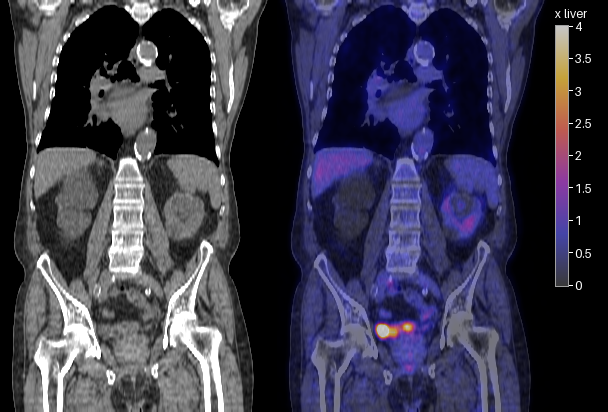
PET/CT with FDG, coronal reformat; left: CT; right: fused PET/CT.
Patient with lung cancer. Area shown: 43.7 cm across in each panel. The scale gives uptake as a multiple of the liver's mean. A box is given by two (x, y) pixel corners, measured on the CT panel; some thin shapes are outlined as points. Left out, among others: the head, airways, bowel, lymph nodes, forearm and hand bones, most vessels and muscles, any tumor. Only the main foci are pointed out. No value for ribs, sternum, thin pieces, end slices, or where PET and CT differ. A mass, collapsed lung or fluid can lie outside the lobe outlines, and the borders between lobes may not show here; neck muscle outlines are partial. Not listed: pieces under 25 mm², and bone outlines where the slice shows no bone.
The plane lies in the back part of the trunk.
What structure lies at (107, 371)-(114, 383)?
Right inferior pubic (ischiopubic) ramus and ischium.
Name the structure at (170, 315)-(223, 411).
Left femur, mean uptake 0.1 times the liver's.
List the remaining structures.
Left iliopsoas: outline (193, 253) (199, 253) (200, 256) (200, 261) (195, 271) (183, 286) (179, 286) (172, 293) (172, 296) (167, 296) (165, 292) (166, 281) (187, 264); mean uptake 0.3 times the liver's
Right gluteus medius: (26, 272)-(45, 345); mean uptake 0.5 times the liver's
Right middle lobe: (55, 78)-(89, 99) and (50, 103)-(56, 114)
Right upper lobe: (57, 6)-(137, 80); mean uptake 0.3 times the liver's
Left lower lobe: (153, 84)-(218, 164); mean uptake 0.3 times the liver's
Left gluteus medius: (209, 256)-(230, 320); mean uptake 0.4 times the liver's
Left gluteus minimus: (197, 275)-(212, 324); mean uptake 0.3 times the liver's
Pulmonary artery: (141, 69)-(163, 80) and (95, 81)-(114, 90); mean uptake 0.7 times the liver's
Right ribs: (126, 6)-(129, 11) and (75, 16)-(87, 24) and (64, 34)-(69, 40) and (56, 47)-(60, 52) and (53, 59)-(58, 65) and (51, 75)-(55, 83) and (50, 87)-(54, 99) and (45, 109)-(49, 121) and (36, 134)-(40, 146) and (30, 165)-(33, 177) and (31, 203)-(33, 208)
Right iliopsoas: outline (108, 184) (111, 187) (111, 199) (107, 242) (88, 305) (82, 305) (74, 296) (70, 296) (70, 293) (56, 280) (52, 265) (57, 268) (58, 274) (66, 284) (86, 283) (85, 272) (89, 240); mean uptake 0.4 times the liver's
Right gluteus minimus: (44, 281)-(61, 336); mean uptake 0.4 times the liver's
Right iliac artery: (94, 284)-(99, 296)
Left ilium and acetabulum: outline (203, 240) (207, 240) (210, 243) (212, 252) (197, 284) (193, 306) (195, 317) (193, 320) (181, 320) (180, 324) (175, 325) (172, 331) (175, 345) (166, 345) (164, 349) (162, 340) (165, 336) (166, 318) (171, 297) (195, 274) (196, 268) (201, 261) (201, 243); mean uptake 0.3 times the liver's
Left inferior pubic (ischiopubic) ramus: (150, 362)-(157, 377)
Vertebrae (parts of 7 levels): (132, 0)-(148, 5) and (132, 9)-(149, 21) and (116, 162)-(141, 180) and (113, 184)-(143, 202) and (113, 206)-(142, 227) and (111, 231)-(142, 249) and (108, 250)-(142, 271); mean uptake 0.6 times the liver's
Left humerus: (217, 0)-(248, 18); mean uptake 0.2 times the liver's
Right femur: (34, 331)-(90, 411); mean uptake 0.3 times the liver's
Urinary bladder: (99, 321)-(138, 339); peak above 4 times the liver's mean, the top of the scale
Left scapula: (220, 16)-(233, 30) and (228, 69)-(233, 111) and (205, 0)-(210, 5)
Left upper lobe: (143, 9)-(210, 99); mean uptake 0.3 times the liver's
Right kidney: (56, 197)-(88, 236)
Left atrium: (108, 97)-(145, 127); mean uptake 0.8 times the liver's
Liver: (34, 147)-(95, 199); here 1.1 times the whole liver's mean
Left iliac vein: outline (141, 272) (151, 275) (156, 283) (159, 284) (162, 293) (160, 299) (156, 296) (151, 286) (147, 286) (146, 283) (138, 283) (135, 280); mean uptake 0.7 times the liver's
Left clavicle: (190, 0)-(199, 5)
Right ilium and acetabulum: outline (45, 253) (49, 259) (50, 271) (55, 280) (58, 281) (66, 293) (69, 293) (70, 297) (73, 297) (74, 300) (77, 300) (87, 309) (90, 324) (99, 346) (99, 358) (96, 355) (86, 355) (89, 343) (82, 333) (66, 333) (64, 330) (64, 315) (58, 297) (51, 284) (48, 283) (40, 271) (40, 268) (37, 267) (38, 259) (40, 256) (44, 256); mean uptake 0.4 times the liver's
Right iliac vein: (99, 268)-(109, 302); mean uptake 0.8 times the liver's
Left kidney: (163, 194)-(203, 239); mean uptake 0.8 times the liver's
Right lower lobe: (38, 91)-(121, 158); mean uptake 0.2 times the liver's
Right scapula: (45, 12)-(52, 15) and (34, 84)-(35, 96)
Right humerus: (33, 0)-(60, 11); mean uptake 0.3 times the liver's
Spleen: (167, 156)-(221, 208); mean uptake 0.7 times the liver's
Aorta: (134, 128)-(156, 161) and (139, 44)-(156, 58); mean uptake 0.8 times the liver's
Left ribs: (152, 6)-(156, 11) and (190, 19)-(200, 30) and (205, 37)-(209, 43) and (211, 53)-(214, 61) and (211, 72)-(215, 80) and (210, 87)-(214, 96) and (210, 103)-(214, 114) and (212, 122)-(216, 136) and (216, 147)-(219, 158) and (221, 175)-(224, 183) and (220, 206)-(224, 214)
Left psoas: (145, 187)-(169, 274); mean uptake 0.4 times the liver's